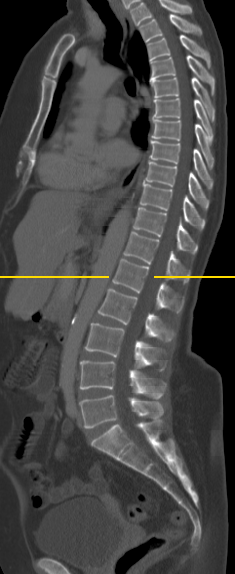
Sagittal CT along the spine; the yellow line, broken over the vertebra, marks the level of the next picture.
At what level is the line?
Level: L1.
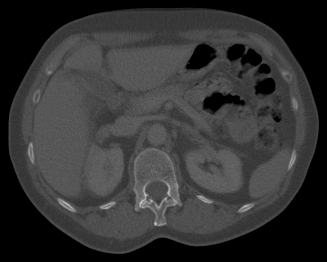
Transverse CT slice, bone window.
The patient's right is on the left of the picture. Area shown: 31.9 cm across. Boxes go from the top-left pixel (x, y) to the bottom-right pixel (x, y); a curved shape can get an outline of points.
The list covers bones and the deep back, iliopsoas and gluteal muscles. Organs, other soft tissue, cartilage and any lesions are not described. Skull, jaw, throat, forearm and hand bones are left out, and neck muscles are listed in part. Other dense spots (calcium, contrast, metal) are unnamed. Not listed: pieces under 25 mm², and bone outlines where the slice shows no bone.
[{"structure": "part of T12", "location": "(142, 198) to (174, 225)"}, {"structure": "L1 vertebra", "location": "(133, 148) to (180, 210)"}, {"structure": "left 8th rib", "location": "(281, 71) to (291, 80)"}, {"structure": "left 9th rib", "location": "(292, 98) to (297, 108)"}, {"structure": "left 10th rib", "location": "(287, 151) to (296, 170)"}, {"structure": "left 11th rib", "location": "(238, 203) to (252, 211)"}, {"structure": "left 12th rib", "location": "(196, 195) to (212, 202)"}, {"structure": "right 9th rib", "location": "(33, 89) to (40, 102)"}, {"structure": "right 10th rib", "location": "(29, 143) to (34, 162)"}, {"structure": "right 11th rib", "location": "(58, 198) to (75, 211)"}, {"structure": "right 12th rib", "location": "(100, 202) to (114, 208)"}, {"structure": "left deep back muscles", "location": "(169, 200) to (229, 231)"}, {"structure": "right deep back muscles", "location": "(87, 206) to (152, 236)"}]